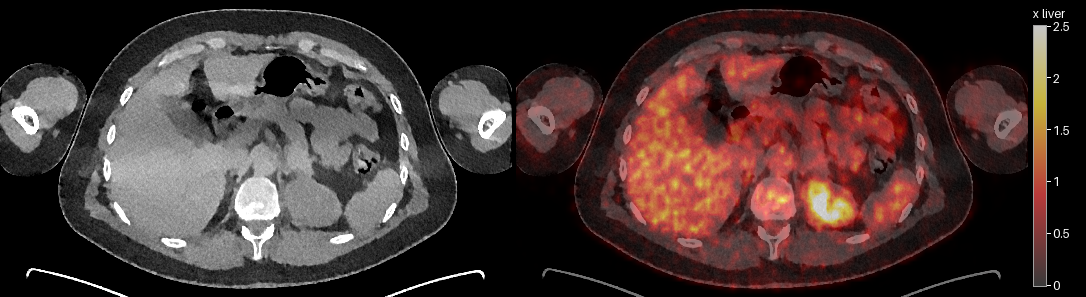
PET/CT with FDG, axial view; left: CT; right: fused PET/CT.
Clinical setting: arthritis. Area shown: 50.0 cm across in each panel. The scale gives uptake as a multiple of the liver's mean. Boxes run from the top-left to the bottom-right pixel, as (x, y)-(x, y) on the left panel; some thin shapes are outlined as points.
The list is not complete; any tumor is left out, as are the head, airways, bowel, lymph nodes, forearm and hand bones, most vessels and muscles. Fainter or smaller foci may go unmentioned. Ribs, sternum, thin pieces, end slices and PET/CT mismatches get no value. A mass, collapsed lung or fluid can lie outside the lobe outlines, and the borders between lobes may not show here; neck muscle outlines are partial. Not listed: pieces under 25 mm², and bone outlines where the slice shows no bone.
Abdomen.
The left adrenal gland is at (284, 163)-(292, 173). Right adrenal gland at (226, 170)-(235, 192). Gallbladder (161, 94)-(208, 139): mean uptake 0.4 times the liver's. Left kidney, (287, 179)-(343, 225), mean uptake 2.0 times the liver's. Liver (110, 61)-(229, 235) and (202, 54)-(274, 96): here 1.0 times the whole liver's mean. Pancreas outline (269, 101) (283, 102) (287, 113) (300, 125) (311, 162) (311, 175) (296, 172) (293, 147) (274, 119) (267, 119) (245, 133) (236, 130) (250, 111): mean uptake 0.6 times the liver's. Spleen (348, 170)-(398, 229): mean uptake 0.8 times the liver's. Stomach (227, 54)-(327, 115): mean uptake 0.3 times the liver's. The aorta is at (252, 147)-(277, 173), mean uptake 0.8 times the liver's. The inferior vena cava is at (222, 148)-(246, 169), mean uptake 0.8 times the liver's. Portal and splenic vein at (235, 120)-(276, 139) and (285, 144)-(295, 164). Left deep back muscles (264, 234)-(330, 264): mean uptake 0.2 times the liver's. Right deep back muscles (188, 235)-(251, 265): mean uptake 0.3 times the liver's. Left humerus, (479, 108)-(506, 138), mean uptake 0.1 times the liver's. Right humerus (10, 105)-(37, 133): mean uptake 0.2 times the liver's. Vertebrae (parts of two levels), (235, 177)-(280, 233) and (241, 225)-(248, 233) and outline (245, 233) (252, 236) (271, 234) (271, 238) (267, 238) (261, 243) (261, 259) (258, 261) (253, 259) (255, 249) (253, 243) (242, 235), mean uptake 1.0 times the liver's. The right ribs are at (120, 88)-(131, 104) and (107, 126)-(114, 144) and (104, 160)-(110, 180) and (114, 203)-(130, 224) and (163, 238)-(187, 247). Left ribs at (391, 95)-(400, 113) and (401, 134)-(408, 150) and (400, 168)-(407, 184) and (383, 203)-(396, 222) and (331, 234)-(351, 242).
On PET there is increased uptake at (294, 187)-(329, 221), in or next to the left kidney (peak above 2.5 times the liver's mean, the top of the scale).